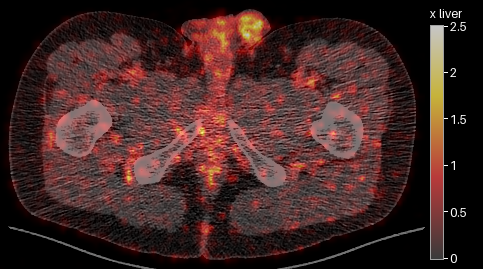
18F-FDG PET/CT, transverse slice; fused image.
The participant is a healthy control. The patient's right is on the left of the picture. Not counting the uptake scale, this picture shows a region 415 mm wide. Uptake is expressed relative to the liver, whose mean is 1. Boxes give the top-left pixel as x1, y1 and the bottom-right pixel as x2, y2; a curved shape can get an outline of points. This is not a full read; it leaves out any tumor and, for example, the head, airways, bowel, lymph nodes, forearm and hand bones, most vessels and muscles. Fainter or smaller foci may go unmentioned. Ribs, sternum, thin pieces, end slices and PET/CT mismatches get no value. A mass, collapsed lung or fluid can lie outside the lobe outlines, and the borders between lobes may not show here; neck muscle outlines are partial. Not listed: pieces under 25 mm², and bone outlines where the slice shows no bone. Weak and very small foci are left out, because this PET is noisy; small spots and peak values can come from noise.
Pelvis.
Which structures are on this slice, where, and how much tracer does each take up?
Structures:
Left gluteus maximus: x1=232 y1=162 x2=374 y2=233; mean uptake 0.2 times the liver's
Right gluteus maximus: x1=45 y1=154 x2=183 y2=227; mean uptake 0.2 times the liver's
Right iliopsoas: x1=99 y1=88 x2=111 y2=99
Left inferior pubic (ischiopubic) ramus and ischium: outline 227,119 240,126 256,150 283,167 281,186 267,186 258,178 230,135; mean uptake 0.2 times the liver's
Right inferior pubic (ischiopubic) ramus and ischium: outline 201,117 203,121 197,135 169,162 160,179 141,184 133,170 135,160 168,145 185,126; mean uptake 0.3 times the liver's
Left femur: x1=311 y1=102 x2=363 y2=158; mean uptake 0.2 times the liver's
Right femur: x1=55 y1=100 x2=112 y2=156; mean uptake 0.3 times the liver's